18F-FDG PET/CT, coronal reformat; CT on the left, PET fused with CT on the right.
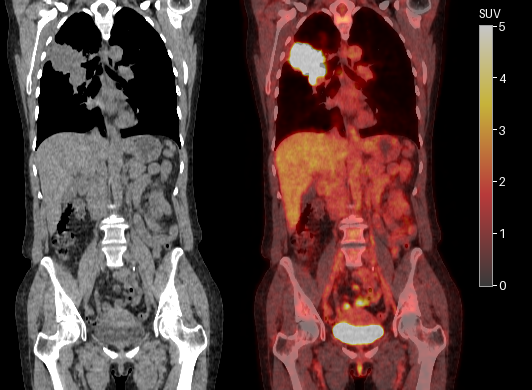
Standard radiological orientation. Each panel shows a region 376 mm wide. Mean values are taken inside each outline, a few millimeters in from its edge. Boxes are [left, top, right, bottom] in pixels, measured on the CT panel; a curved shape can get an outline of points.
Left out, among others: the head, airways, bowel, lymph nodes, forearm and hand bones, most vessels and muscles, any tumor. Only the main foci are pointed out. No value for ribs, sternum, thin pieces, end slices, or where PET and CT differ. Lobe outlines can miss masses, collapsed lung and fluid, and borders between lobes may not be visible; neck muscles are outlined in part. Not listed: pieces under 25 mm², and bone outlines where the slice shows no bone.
The plane lies in the middle of the trunk.
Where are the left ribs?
At [114, 7, 119, 13] and [145, 17, 153, 25] and [161, 35, 164, 41] and [167, 51, 171, 58] and [173, 68, 176, 76] and [176, 86, 179, 95] and [176, 108, 180, 118] and [179, 136, 182, 146] and [180, 163, 182, 172] and [173, 189, 177, 193].
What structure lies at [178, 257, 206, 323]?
Left gluteus medius, mean SUV 0.8.
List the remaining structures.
Right femur: [34, 322, 78, 389]; mean SUV 0.8
Lower lobe of the right lung: [35, 77, 103, 148]; mean SUV 0.4
Left femur: [159, 315, 206, 389]; mean SUV 0.7
Left clavicle: [141, 2, 148, 9]
Vertebrae (parts of six levels): [90, 0, 113, 8] and [91, 5, 114, 23] and [98, 24, 111, 37] and [103, 217, 122, 221] and [101, 226, 126, 242] and [103, 247, 125, 265]; mean SUV 2.0
Liver: [35, 133, 107, 233]; mean SUV 2.6
Left pubis: [125, 348, 138, 359]
Left humerus: [167, 0, 191, 15]; mean SUV 0.2
Left scapula: [167, 7, 181, 29] and [183, 63, 186, 83] and [155, 2, 159, 9]; mean SUV 1.1
IVC: [95, 163, 106, 205] and [89, 128, 102, 142]
Left iliac bone and acetabulum: outline 175,248 182,250 173,276 180,316 165,317 161,322 157,335 154,335 153,324 159,299 170,277 172,270 171,259; mean SUV 1.3
Right scapula: outline 52,7 55,7 56,15 45,23 39,31 30,73 30,92 27,93 26,82 37,36 38,14 40,10 48,10; mean SUV 1.2
Heart muscle: [117, 112, 135, 127]
Portal or splenic vein: [78, 170, 88, 174]
Right iliac vein: outline 98,252 101,252 103,255 102,261 95,275 85,305 84,294 92,279
Right gluteus medius: [26, 268, 46, 338]; mean SUV 0.8
Right paraspinal muscles: [85, 0, 94, 2]
Right iliopsoas muscle: [54, 238, 97, 305] and [60, 350, 71, 366]; mean SUV 0.8
Right clavicle: [55, 3, 66, 11] and [43, 0, 50, 4]
Right pubis: [103, 348, 116, 358]
Right gluteus minimus: [41, 285, 53, 333]; mean SUV 0.7
Gallbladder: [61, 184, 76, 202]; mean SUV 0.8
Right iliac bone and acetabulum: outline 43,257 50,259 59,286 73,304 83,322 86,332 84,340 81,338 81,332 79,331 78,333 72,324 60,324 56,319 54,287 46,269 40,263; mean SUV 1.3
Middle lobe of the right lung: [54, 77, 67, 79] and [40, 80, 51, 83]
Spleen: [166, 140, 174, 148]
Upper lobe of the right lung: [55, 12, 99, 53] and [41, 61, 60, 81]; mean SUV 0.5
Bladder: [95, 324, 144, 344]; peak above the display maximum of SUV 5
Left iliopsoas muscle: [131, 229, 169, 298] and [171, 348, 178, 361]; mean SUV 0.9
Pancreas: [128, 161, 144, 177] and [90, 178, 97, 191]; mean SUV 1.7
Right ribs: [84, 9, 90, 13] and [57, 17, 64, 27] and [46, 37, 50, 44] and [41, 52, 44, 60] and [37, 70, 41, 78] and [35, 87, 38, 97] and [35, 107, 37, 120] and [33, 140, 34, 149] and [33, 166, 35, 174] and [38, 192, 41, 198]
Lower lobe of the left lung: [121, 91, 179, 146]; mean SUV 0.4
Pulmonary artery: [119, 68, 133, 79]
Upper lobe of the left lung: [109, 7, 174, 95]; mean SUV 0.3
Stomach with its contents: [120, 135, 160, 163]; mean SUV 1.7
Left gluteus minimus: [175, 282, 194, 324]; mean SUV 0.8
Left iliac vein: [142, 282, 153, 303] and [122, 250, 131, 261]; mean SUV 1.8
Aorta: [108, 133, 122, 205] and [109, 45, 122, 60]; mean SUV 2.1
Left atrium: [93, 89, 113, 109]
Increased uptake in the chest, right of the midline, next to the upper lobe of the right lung covers [49, 42, 86, 85] (peak above the display maximum of SUV 5).
Further areas of uptake in the abdomen or pelvis: [117, 301, 124, 305] and [106, 304, 108, 307]; highest among them: peak above the display maximum of SUV 5.